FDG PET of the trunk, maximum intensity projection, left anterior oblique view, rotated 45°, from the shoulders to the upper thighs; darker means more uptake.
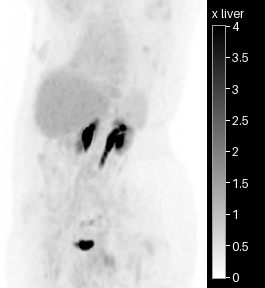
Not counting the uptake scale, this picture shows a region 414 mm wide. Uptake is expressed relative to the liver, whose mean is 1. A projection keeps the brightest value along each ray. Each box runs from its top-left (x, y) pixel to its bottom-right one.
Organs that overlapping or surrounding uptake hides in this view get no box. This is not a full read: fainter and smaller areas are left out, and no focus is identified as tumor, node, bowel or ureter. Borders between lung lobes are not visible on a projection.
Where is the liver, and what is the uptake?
At (32, 69) to (112, 143); projected value about 1.1 x the liver's mean.
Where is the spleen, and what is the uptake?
At (113, 87) to (148, 135); projected value about 0.7 x the liver's mean.
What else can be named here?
Right kidney: (71, 114) to (104, 160); peak above 4 times the liver's mean, the top of the scale
Urinary bladder: (68, 232) to (100, 250); peak above 4 times the liver's mean, the top of the scale
Left kidney: (103, 117) to (136, 160); peak above 4 times the liver's mean, the top of the scale